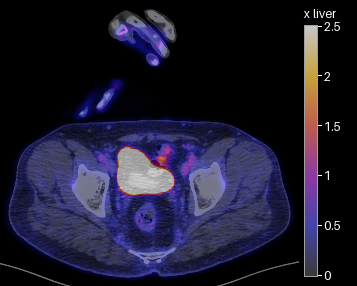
18F-FDG PET/CT, transverse slice; fused image.
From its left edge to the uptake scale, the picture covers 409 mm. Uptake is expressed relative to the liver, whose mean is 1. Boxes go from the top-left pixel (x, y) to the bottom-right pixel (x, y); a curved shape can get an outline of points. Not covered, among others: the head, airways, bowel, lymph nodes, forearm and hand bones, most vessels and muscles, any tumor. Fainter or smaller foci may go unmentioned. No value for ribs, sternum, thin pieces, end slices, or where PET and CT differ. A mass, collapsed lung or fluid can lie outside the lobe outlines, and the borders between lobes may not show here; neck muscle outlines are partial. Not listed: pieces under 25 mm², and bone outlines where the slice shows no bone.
Pelvis.
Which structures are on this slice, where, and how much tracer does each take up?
[{"structure": "urinary bladder", "location": "(128, 172) to (153, 187)", "uptake": "peak over 2.5 x liver, where the scale ends"}, {"structure": "left external iliac or femoral artery", "location": "(190, 155) to (196, 161)"}, {"structure": "right external iliac or femoral artery", "location": "(98, 154) to (105, 160)"}, {"structure": "left external iliac or femoral vein", "location": "(181, 160) to (191, 174)"}, {"structure": "right external iliac or femoral vein", "location": "(104, 159) to (115, 171)"}, {"structure": "left gluteus maximus", "location": "(175, 203) to (266, 259)", "uptake": "mean uptake 0.2 times the liver's"}, {"structure": "right gluteus maximus", "location": "(31, 205) to (128, 263)", "uptake": "mean uptake 0.2 times the liver's"}, {"structure": "left gluteus medius", "location": "(232, 154) to (267, 210)", "uptake": "mean uptake 0.3 times the liver's"}, {"structure": "right gluteus medius", "location": "(27, 150) to (58, 205)", "uptake": "mean uptake 0.2 times the liver's"}, {"structure": "left gluteus minimus", "location": "(220, 157) to (239, 206)", "uptake": "mean uptake 0.2 times the liver's"}, {"structure": "right gluteus minimus", "location": "(57, 169) to (81, 206)", "uptake": "mean uptake 0.3 times the liver's"}, {"structure": "left iliopsoas", "location": "(194, 141) to (229, 167)", "uptake": "mean uptake 0.3 times the liver's"}, {"structure": "right iliopsoas", "location": "(75, 147) to (104, 170)", "uptake": "mean uptake 0.3 times the liver's"}, {"structure": "left ilium and acetabulum", "location": "(190, 162) to (225, 215)", "uptake": "mean uptake 0.1 times the liver's"}, {"structure": "right ilium and acetabulum", "location": "(72, 165) to (108, 217)", "uptake": "mean uptake 0.1 times the liver's"}, {"structure": "sacrum", "location": "outline (172, 248) (174, 249) (167, 255) (161, 257) (159, 261) (154, 258) (149, 259) (148, 262) (145, 262) (144, 259) (129, 251) (152, 253) (163, 252)", "uptake": "mean uptake 0.3 times the liver's"}]
On PET there is increased uptake at (117, 147) to (173, 194), in or next to the urinary bladder (peak over 2.5 x liver, where the scale ends). The bladder's area of uptake on PET is larger than its outline on the CT.